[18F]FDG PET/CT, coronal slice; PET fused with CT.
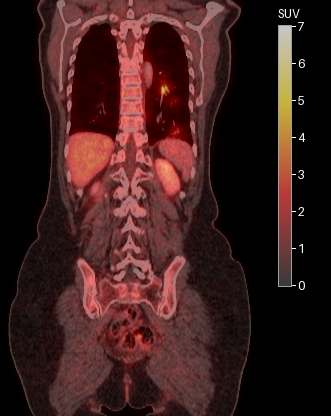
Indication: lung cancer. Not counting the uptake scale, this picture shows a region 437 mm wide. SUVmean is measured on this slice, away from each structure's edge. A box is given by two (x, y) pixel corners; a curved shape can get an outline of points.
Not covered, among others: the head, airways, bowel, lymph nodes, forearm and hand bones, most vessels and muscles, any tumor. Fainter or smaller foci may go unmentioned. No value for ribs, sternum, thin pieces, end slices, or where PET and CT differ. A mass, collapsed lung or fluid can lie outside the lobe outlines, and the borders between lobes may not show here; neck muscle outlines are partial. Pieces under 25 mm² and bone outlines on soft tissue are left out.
The plane lies in the back part of the trunk.
[{"structure": "left kidney", "location": "(155, 159)-(178, 190)", "uptake": "SUVmean about 3.1"}, {"structure": "right kidney", "location": "(92, 186)-(96, 192)"}, {"structure": "liver", "location": "(68, 133)-(113, 186)", "uptake": "SUVmean about 2.9"}, {"structure": "left lower lobe", "location": "(144, 49)-(190, 143)", "uptake": "SUVmean about 1.0"}, {"structure": "right lower lobe", "location": "(69, 56)-(118, 138)", "uptake": "SUVmean about 0.8"}, {"structure": "left upper lobe", "location": "(144, 24)-(186, 66)", "uptake": "SUVmean about 0.7"}, {"structure": "right upper lobe", "location": "(75, 26)-(115, 68)", "uptake": "SUVmean about 0.6"}, {"structure": "spleen", "location": "(158, 139)-(192, 181)", "uptake": "SUVmean about 2.2"}, {"structure": "aorta", "location": "(144, 64)-(151, 85)"}, {"structure": "left deep back muscles", "location": "(135, 191)-(168, 261) and (133, 0)-(150, 18)", "uptake": "SUVmean about 1.0"}, {"structure": "right deep back muscles", "location": "(87, 202)-(123, 267) and (109, 0)-(126, 21)", "uptake": "SUVmean about 0.9"}, {"structure": "left gluteus maximus", "location": "(146, 289)-(206, 413)", "uptake": "SUVmean about 0.8"}, {"structure": "right gluteus maximus", "location": "(52, 285)-(108, 413)", "uptake": "SUVmean about 0.8"}, {"structure": "left gluteus medius", "location": "(177, 264)-(190, 297)", "uptake": "SUVmean about 0.8"}, {"structure": "right gluteus medius", "location": "(75, 270)-(82, 291)"}, {"structure": "left ilium", "location": "(160, 257)-(184, 318)", "uptake": "SUVmean about 1.8"}, {"structure": "right ilium", "location": "(77, 259)-(98, 318)", "uptake": "SUVmean about 2.0"}, {"structure": "sacrum", "location": "(95, 272)-(162, 314) and (115, 270)-(125, 280) and (132, 268)-(143, 278)", "uptake": "SUVmean about 1.6"}, {"structure": "left scapula", "location": "outline (208, 2) (215, 2) (216, 4) (219, 4) (219, 5) (221, 6) (221, 10) (219, 10) (218, 12) (216, 12) (215, 14) (214, 14) (213, 16) (212, 16) (211, 18) (210, 18) (209, 20) (204, 24) (203, 27) (202, 27) (200, 30) (200, 33) (202, 37) (202, 44) (201, 45) (201, 66) (202, 67) (202, 70) (203, 71) (203, 83) (202, 84) (202, 87) (201, 88) (201, 104) (196, 104) (196, 97) (198, 97) (199, 96) (199, 94) (200, 93) (200, 90) (201, 89) (201, 86) (202, 85) (202, 73) (200, 70) (200, 67) (199, 66) (199, 64) (200, 63) (200, 37) (199, 36) (199, 34) (197, 33) (195, 29) (191, 29) (191, 28) (190, 27) (188, 27) (188, 26) (186, 25) (186, 24) (187, 22) (188, 22) (189, 24) (195, 24) (196, 26) (197, 24) (200, 24) (203, 20) (207, 12) (207, 4)", "uptake": "SUVmean about 0.8"}, {"structure": "right scapula", "location": "outline (58, 0) (63, 2) (61, 12) (68, 24) (79, 19) (79, 23) (76, 25) (68, 26) (62, 41) (61, 89) (59, 87) (60, 51) (65, 26) (58, 10)"}, {"structure": "vertebrae (parts of 17 levels)", "location": "(129, 0)-(131, 5) and (127, 9)-(132, 18) and (110, 15)-(115, 21) and (120, 15)-(148, 29) and (118, 30)-(126, 38) and (132, 30)-(141, 38) and (122, 43)-(125, 53) and (133, 43)-(139, 57) and (120, 58)-(139, 70) and (121, 73)-(140, 85) and (121, 86)-(141, 98) and (120, 101)-(142, 113) and (119, 116)-(142, 130) and (119, 133)-(127, 143) and (134, 133)-(141, 145) and (118, 150)-(124, 160) and (136, 150)-(142, 162) and outline (120, 167) (122, 167) (129, 182) (132, 181) (137, 167) (143, 172) (150, 172) (152, 177) (138, 180) (136, 196) (129, 185) (127, 194) (121, 196) (122, 184) (120, 180) (108, 177) (108, 174) (117, 171) and (113, 186)-(120, 198) and (138, 186)-(145, 198) and (119, 197)-(139, 214) and (113, 208)-(117, 214) and (140, 208)-(145, 216) and (122, 215)-(136, 229) and (123, 234)-(138, 252) and outline (128, 253) (134, 260) (142, 260) (143, 262) (144, 260) (147, 260) (145, 271) (132, 261) (128, 261) (118, 269) (116, 267) (116, 264) (125, 259)", "uptake": "SUVmean about 2.2"}, {"structure": "right ribs", "location": "(82, 17)-(104, 29) and (111, 30)-(117, 35) and (73, 37)-(80, 48) and (116, 41)-(120, 50) and (69, 54)-(75, 65) and (118, 54)-(120, 61) and (69, 69)-(73, 78) and (67, 84)-(72, 95) and (68, 101)-(70, 110) and (67, 122)-(70, 132) and (116, 135)-(118, 140) and (65, 144)-(67, 156) and (111, 154)-(117, 164) and (68, 171)-(70, 179) and (77, 189)-(82, 194)"}, {"structure": "left ribs", "location": "(149, 15)-(180, 27) and (143, 28)-(147, 33) and (180, 36)-(187, 42) and (139, 41)-(143, 50) and (185, 51)-(190, 59) and (139, 54)-(142, 63) and (188, 67)-(192, 76) and (189, 84)-(192, 93) and (188, 99)-(192, 111) and (190, 122)-(193, 132) and (143, 133)-(146, 141) and (193, 142)-(195, 155) and (144, 156)-(150, 166) and (191, 167)-(193, 175) and (179, 191)-(184, 196)"}]
A focus of increased uptake lies in the chest, left of the midline, at (162, 86)-(165, 91); peak SUV 4.4 in this picture.